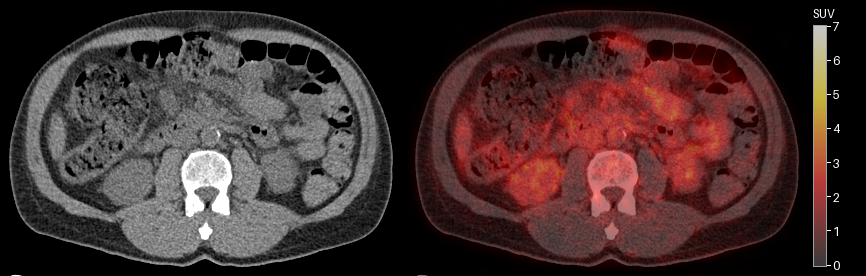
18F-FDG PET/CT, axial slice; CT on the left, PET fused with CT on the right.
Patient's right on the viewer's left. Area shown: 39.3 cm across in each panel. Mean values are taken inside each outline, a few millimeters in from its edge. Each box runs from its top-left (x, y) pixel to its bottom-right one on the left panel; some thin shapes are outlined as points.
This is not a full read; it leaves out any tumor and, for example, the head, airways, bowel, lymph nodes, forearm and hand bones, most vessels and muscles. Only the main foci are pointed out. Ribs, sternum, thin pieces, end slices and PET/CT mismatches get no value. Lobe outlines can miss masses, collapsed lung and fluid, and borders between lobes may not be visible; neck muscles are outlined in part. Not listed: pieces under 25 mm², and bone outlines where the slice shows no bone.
Abdomen.
[{"structure": "left kidney", "location": "(263, 151) to (295, 190)", "uptake": "mean SUV 2.5"}, {"structure": "right kidney", "location": "(106, 161) to (150, 201)", "uptake": "mean SUV 2.5"}, {"structure": "liver", "location": "(50, 116) to (65, 157)", "uptake": "mean SUV 1.9"}, {"structure": "aorta", "location": "(200, 125) to (219, 144)", "uptake": "mean SUV 2.4"}, {"structure": "IVC", "location": "(174, 131) to (196, 144)"}, {"structure": "left paraspinal muscles", "location": "(214, 208) to (281, 252)", "uptake": "mean SUV 0.8"}, {"structure": "right paraspinal muscles", "location": "(126, 210) to (198, 254)", "uptake": "mean SUV 0.6"}, {"structure": "left psoas muscle", "location": "(233, 150) to (258, 197)", "uptake": "mean SUV 0.9"}, {"structure": "right psoas muscle", "location": "(156, 150) to (179, 198)", "uptake": "mean SUV 1.0"}, {"structure": "vertebrae (parts of two levels)", "location": "(182, 150) to (230, 215) and (194, 201) to (202, 211) and (213, 202) to (221, 211) and (199, 224) to (212, 238)", "uptake": "mean SUV 2.0"}]